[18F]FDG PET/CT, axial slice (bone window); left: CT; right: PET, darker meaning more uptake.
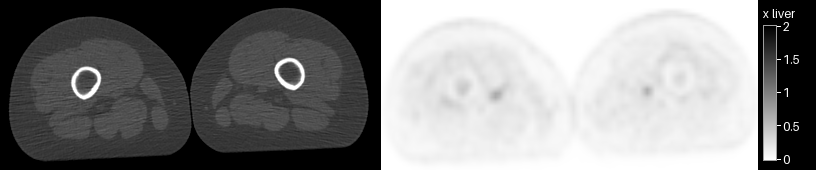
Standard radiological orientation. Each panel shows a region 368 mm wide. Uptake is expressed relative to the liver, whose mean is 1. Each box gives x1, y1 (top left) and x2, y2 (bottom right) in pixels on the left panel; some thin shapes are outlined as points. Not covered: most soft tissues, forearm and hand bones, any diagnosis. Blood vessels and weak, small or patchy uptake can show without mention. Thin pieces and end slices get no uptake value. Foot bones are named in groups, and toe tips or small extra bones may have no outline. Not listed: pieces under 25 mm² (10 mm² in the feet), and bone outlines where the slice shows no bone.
Thigh level.
| Structure | Location | Uptake |
|---|---|---|
| left femur | x1=274 y1=57 x2=305 y2=90 | mean uptake 0.2 times the liver's |
| right femur | x1=70 y1=65 x2=101 y2=100 | mean uptake 0.2 times the liver's |